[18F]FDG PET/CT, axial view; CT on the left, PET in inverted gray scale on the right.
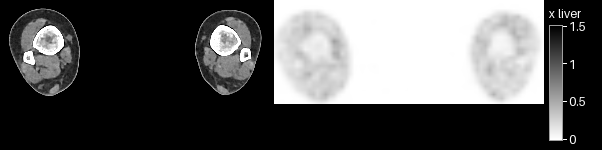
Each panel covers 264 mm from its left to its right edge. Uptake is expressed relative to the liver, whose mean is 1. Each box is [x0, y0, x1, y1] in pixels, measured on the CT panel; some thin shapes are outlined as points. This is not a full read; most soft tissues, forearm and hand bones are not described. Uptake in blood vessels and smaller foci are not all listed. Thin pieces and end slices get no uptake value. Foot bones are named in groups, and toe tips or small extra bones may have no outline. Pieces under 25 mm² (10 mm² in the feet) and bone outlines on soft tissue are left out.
The slice passes through the lower legs.
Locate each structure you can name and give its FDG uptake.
| Structure | Location | Uptake |
|---|---|---|
| left fibula | [239, 47, 251, 62] | - |
| right fibula | [23, 50, 34, 65] | - |
| left tibia | [210, 26, 240, 57] | mean uptake 0.1 times the liver's |
| right tibia | [32, 26, 63, 55] | mean uptake 0.2 times the liver's |